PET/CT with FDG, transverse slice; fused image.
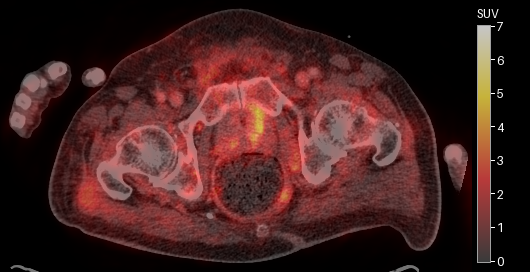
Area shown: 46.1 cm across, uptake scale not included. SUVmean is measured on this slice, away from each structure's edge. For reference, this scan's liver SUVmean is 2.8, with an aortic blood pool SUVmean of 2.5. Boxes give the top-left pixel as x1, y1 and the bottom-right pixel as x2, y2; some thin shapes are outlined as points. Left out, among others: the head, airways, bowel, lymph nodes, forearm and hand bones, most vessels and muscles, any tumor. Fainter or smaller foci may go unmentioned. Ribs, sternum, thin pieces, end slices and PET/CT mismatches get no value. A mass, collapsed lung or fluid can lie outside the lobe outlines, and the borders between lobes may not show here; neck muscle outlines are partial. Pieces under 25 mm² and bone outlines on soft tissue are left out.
Pelvic level.
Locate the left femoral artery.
At x1=309 y1=68 x2=319 y2=77.
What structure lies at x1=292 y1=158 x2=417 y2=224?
Left gluteus maximus, SUVmean 1.0.
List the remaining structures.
Coccyx or lowest sacrum: x1=257 y1=225 x2=265 y2=233
Right gluteus maximus: x1=80 y1=194 x2=239 y2=242; SUVmean 1.4
Right iliopsoas: x1=126 y1=101 x2=157 y2=119; SUVmean 1.0
Left acetabulum and ischium: x1=298 y1=117 x2=345 y2=183; SUVmean 0.9
Right acetabulum, ischium and pubic bone: outline 223,83 236,84 237,102 219,122 201,125 191,134 202,184 199,196 184,199 176,191 154,187 151,178 167,172 178,162 178,154 188,150 178,123 191,116 208,88; SUVmean 1.7
Left femoral vein: x1=295 y1=72 x2=310 y2=87
Left iliopsoas: x1=318 y1=74 x2=354 y2=99; SUVmean 1.3
Right femoral artery: x1=157 y1=92 x2=165 y2=100
Right femur: x1=97 y1=125 x2=178 y2=198; SUVmean 0.9
Right femoral vein: x1=169 y1=92 x2=182 y2=107
Left pubic bone: x1=240 y1=77 x2=300 y2=116; SUVmean 2.0
Left femur: x1=313 y1=100 x2=401 y2=165; SUVmean 1.0